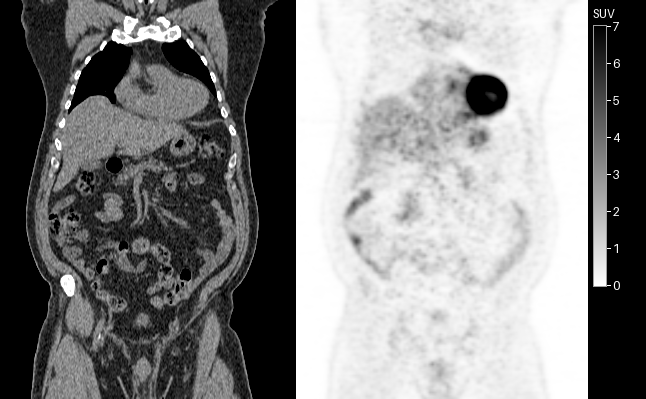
PET/CT with FDG, coronal reformat; left: CT; right: PET, darker meaning more uptake.
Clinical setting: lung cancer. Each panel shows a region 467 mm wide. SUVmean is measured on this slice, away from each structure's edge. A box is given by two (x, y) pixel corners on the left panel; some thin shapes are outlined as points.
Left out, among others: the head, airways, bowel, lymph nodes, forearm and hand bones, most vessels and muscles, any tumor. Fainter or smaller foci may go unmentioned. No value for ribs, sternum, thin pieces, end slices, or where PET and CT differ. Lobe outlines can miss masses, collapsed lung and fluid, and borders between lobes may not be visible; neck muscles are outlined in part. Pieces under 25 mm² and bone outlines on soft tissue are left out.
The plane lies in the front part of the trunk.
| Structure | Location | Uptake |
|---|---|---|
| bladder | (136, 313)-(148, 325) | SUV up to 2.1 here |
| gallbladder | (80, 159)-(100, 169) | mean SUV 1.3 |
| liver | (53, 96)-(184, 190) | mean SUV 2.1 |
| middle lobe of the right lung | (69, 79)-(120, 110) | mean SUV 0.6 |
| upper lobe of the left lung | outline (178, 41) (184, 41) (190, 50) (198, 56) (213, 84) (215, 95) (213, 95) (209, 84) (203, 78) (195, 74) (192, 76) (169, 63) (162, 50) (162, 45) (165, 43) (173, 45) | mean SUV 0.4 |
| upper lobe of the right lung | (80, 43)-(130, 80) | mean SUV 0.5 |
| pancreas | (117, 159)-(166, 183) | mean SUV 1.5 |
| stomach with its contents | (169, 131)-(195, 154) | mean SUV 2.5 |
| heart muscle | (168, 79)-(208, 115) | above the display maximum of SUV 7 |
| right atrium | (115, 75)-(140, 111) | mean SUV 2.2 |
| left ventricle | (179, 84)-(203, 108) | above the display maximum of SUV 7 |
| right ventricle | (140, 67)-(186, 121) | mean SUV 2.8 |
| aorta | (130, 62)-(139, 74) | - |
| right external iliac or femoral artery | (93, 318)-(103, 347) | - |
| portal or splenic vein | (117, 142)-(123, 147) | - |
| pulmonary artery | (147, 66)-(159, 70) | - |
| right iliopsoas muscle | (75, 298)-(92, 334) | mean SUV 0.6 |
| right iliac bone | (61, 273)-(73, 295) | mean SUV 1.2 |
| left clavicle | (157, 17)-(168, 27) | - |
| right clavicle | (123, 17)-(136, 33) | mean SUV 2.2 |
| sternum | (131, 24)-(165, 40) | - |
| right ribs | (112, 30)-(121, 42) and (100, 41)-(106, 50) and (85, 56)-(90, 63) and (75, 71)-(79, 80) and (70, 86)-(74, 95) and (65, 101)-(70, 108) and (59, 120)-(64, 126) and (55, 139)-(60, 149) and (51, 157)-(58, 166) | - |
| left ribs | (171, 26)-(179, 40) and (187, 39)-(192, 48) and (201, 56)-(205, 65) and (210, 73)-(215, 81) and (216, 92)-(219, 100) and (221, 109)-(226, 117) and (229, 126)-(234, 136) and (229, 154)-(236, 166) | - |
There is also increased uptake at (57, 238)-(62, 243) (SUV up to 4.8 here), outside the named organs.